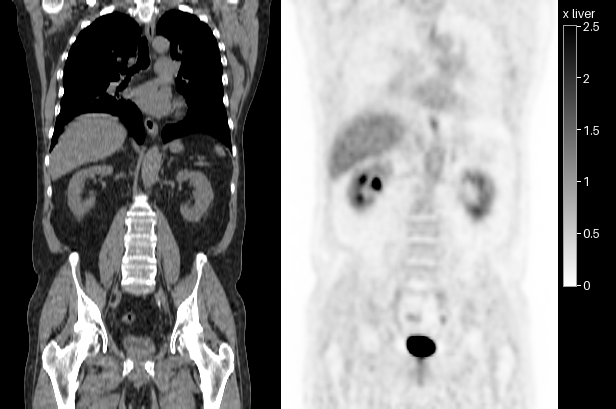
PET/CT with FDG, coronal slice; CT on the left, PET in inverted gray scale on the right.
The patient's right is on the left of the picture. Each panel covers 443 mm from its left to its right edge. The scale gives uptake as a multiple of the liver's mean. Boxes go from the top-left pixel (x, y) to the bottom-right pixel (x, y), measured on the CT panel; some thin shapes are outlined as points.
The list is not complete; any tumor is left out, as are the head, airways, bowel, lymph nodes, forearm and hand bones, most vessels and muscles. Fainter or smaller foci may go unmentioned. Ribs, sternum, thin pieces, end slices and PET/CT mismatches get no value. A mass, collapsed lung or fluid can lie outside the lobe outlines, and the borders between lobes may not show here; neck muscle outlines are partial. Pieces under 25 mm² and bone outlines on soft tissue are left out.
The plane lies in the middle of the trunk.
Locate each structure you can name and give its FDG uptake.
Left adrenal gland at (168, 156) to (173, 164). The right adrenal gland is at (120, 147) to (124, 149). Urinary bladder (123, 337) to (154, 355): peak above 2.5 times the liver's mean, the top of the scale. Left kidney, (176, 169) to (212, 221), mean uptake 1.2 times the liver's. Right kidney (67, 165) to (113, 218): mean uptake 1.3 times the liver's. The liver is at (51, 112) to (126, 180), here 1.1 times the whole liver's mean. Left lower lobe, (162, 103) to (231, 149), mean uptake 0.2 times the liver's. Right lower lobe outline (107, 81) (106, 90) (108, 94) (118, 94) (122, 100) (130, 100) (131, 103) (137, 106) (140, 112) (141, 124) (143, 125) (143, 143) (137, 143) (136, 137) (129, 133) (128, 125) (122, 121) (119, 115) (111, 115) (110, 111) (84, 111) (83, 115) (75, 115) (74, 118) (71, 118) (70, 121) (63, 125) (63, 130) (56, 137) (56, 143) (53, 144) (51, 149) (51, 140) (57, 116) (60, 115) (64, 91) (69, 91) (70, 87) (99, 87) (100, 84) (106, 84): mean uptake 0.3 times the liver's. Right middle lobe: (64, 81) to (106, 90). Left upper lobe (156, 9) to (223, 108): mean uptake 0.2 times the liver's. Right upper lobe, (64, 12) to (140, 83), mean uptake 0.2 times the liver's. The pancreas is at (195, 162) to (208, 164). Spleen: (214, 144) to (224, 155). Stomach at (169, 140) to (183, 152). Myocardium: (177, 103) to (180, 108). The left atrium is at (132, 84) to (170, 115), mean uptake 0.8 times the liver's. Aorta, (141, 144) to (160, 186) and (152, 37) to (168, 49), mean uptake 0.8 times the liver's. Left iliac vein: (158, 290) to (166, 311). Pulmonary artery, (155, 59) to (173, 74), mean uptake 0.8 times the liver's. The left gluteus medius is at (202, 265) to (233, 339), mean uptake 0.3 times the liver's. The right gluteus medius is at (38, 265) to (69, 349), mean uptake 0.4 times the liver's. The left gluteus minimus is at outline (199, 293) (203, 297) (207, 321) (213, 331) (215, 342) (211, 342) (208, 339) (200, 321) (197, 308), mean uptake 0.3 times the liver's. Right gluteus minimus (56, 290) to (77, 342): mean uptake 0.4 times the liver's. Left iliopsoas outline (160, 215) (165, 219) (176, 247) (178, 268) (175, 283) (180, 284) (186, 275) (195, 275) (190, 292) (181, 305) (176, 305) (174, 302) (174, 284) (166, 280) (160, 264) (156, 230): mean uptake 0.3 times the liver's. Right iliopsoas, outline (121, 209) (124, 222) (122, 252) (116, 274) (113, 280) (107, 284) (105, 296) (99, 308) (86, 296) (78, 280) (78, 269) (80, 280) (83, 284) (85, 283) (86, 275) (91, 275) (97, 284) (102, 283) (99, 259) (115, 215), mean uptake 0.3 times the liver's. Left ilium and acetabulum outline (199, 253) (203, 253) (206, 256) (196, 290) (198, 324) (201, 325) (202, 330) (201, 333) (186, 333) (180, 339) (176, 339) (174, 352) (171, 352) (171, 334) (177, 324) (178, 309) (191, 296) (198, 277) (196, 259): mean uptake 0.4 times the liver's. The left pubic bone is at (144, 359) to (153, 377). Right ilium and acetabulum, outline (70, 253) (77, 253) (76, 274) (78, 283) (83, 292) (86, 293) (86, 296) (98, 309) (100, 321) (107, 337) (105, 352) (103, 352) (102, 339) (93, 336) (92, 333) (82, 333) (81, 330) (74, 330) (78, 321) (78, 293) (71, 271), mean uptake 0.4 times the liver's. The right pubic bone is at (123, 359) to (132, 377). The right clavicle is at (87, 0) to (94, 5). The left femur is at (178, 331) to (233, 408), mean uptake 0.2 times the liver's. Right femur (43, 328) to (99, 408): mean uptake 0.3 times the liver's. Left humerus: (225, 0) to (238, 2). Right humerus (43, 0) to (62, 11): mean uptake 0.2 times the liver's. Vertebrae (parts of six levels) (134, 0) to (159, 5) and (136, 6) to (152, 21) and (128, 197) to (155, 218) and (125, 219) to (156, 239) and (122, 240) to (155, 261) and (122, 262) to (156, 286): mean uptake 0.5 times the liver's. The right ribs are at (100, 6) to (112, 15) and (130, 9) to (135, 15) and (81, 22) to (88, 27) and (70, 37) to (74, 43) and (62, 53) to (66, 61) and (57, 69) to (61, 77) and (59, 87) to (63, 96) and (55, 106) to (59, 115) and (48, 128) to (52, 136) and (45, 156) to (47, 164) and (48, 187) to (50, 196). The left ribs are at (180, 3) to (191, 11) and (200, 16) to (206, 21) and (213, 31) to (218, 36) and (219, 44) to (224, 49) and (221, 56) to (226, 65) and (222, 75) to (226, 83) and (224, 97) to (228, 105) and (229, 119) to (232, 130) and (232, 147) to (235, 155) and (232, 184) to (233, 193).
Increased uptake in or close to the right kidney lies at (76, 197) to (80, 202), (78, 175) to (84, 183) and (91, 178) to (99, 189); brightest of these: peak above 2.5 times the liver's mean, the top of the scale.